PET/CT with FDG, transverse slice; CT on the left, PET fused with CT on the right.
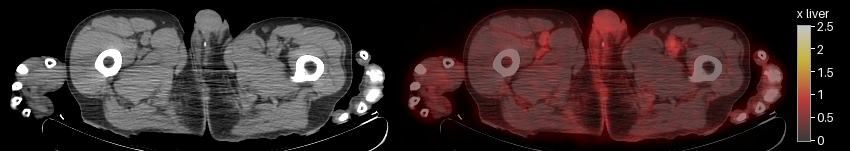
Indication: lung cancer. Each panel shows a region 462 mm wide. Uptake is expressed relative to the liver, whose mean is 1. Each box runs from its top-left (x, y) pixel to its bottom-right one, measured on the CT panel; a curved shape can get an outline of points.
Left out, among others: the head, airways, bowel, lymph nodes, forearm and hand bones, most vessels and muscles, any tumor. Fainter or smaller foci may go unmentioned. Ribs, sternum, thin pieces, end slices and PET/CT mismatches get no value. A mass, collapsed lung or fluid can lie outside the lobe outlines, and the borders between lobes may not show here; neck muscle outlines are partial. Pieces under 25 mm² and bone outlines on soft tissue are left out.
Level of the upper thighs, below the pelvic bones.
| Structure | Location | Uptake |
|---|---|---|
| left gluteus maximus | (240, 92) to (311, 132) | mean uptake 0.3 times the liver's |
| right gluteus maximus | (104, 99) to (169, 128) | mean uptake 0.3 times the liver's |
| left femur | (291, 55) to (323, 82) | mean uptake 0.2 times the liver's |
| right femur | (95, 49) to (121, 76) | mean uptake 0.3 times the liver's |